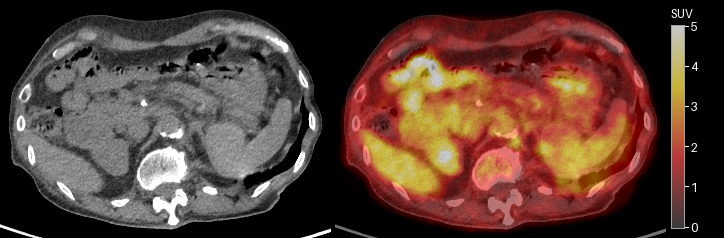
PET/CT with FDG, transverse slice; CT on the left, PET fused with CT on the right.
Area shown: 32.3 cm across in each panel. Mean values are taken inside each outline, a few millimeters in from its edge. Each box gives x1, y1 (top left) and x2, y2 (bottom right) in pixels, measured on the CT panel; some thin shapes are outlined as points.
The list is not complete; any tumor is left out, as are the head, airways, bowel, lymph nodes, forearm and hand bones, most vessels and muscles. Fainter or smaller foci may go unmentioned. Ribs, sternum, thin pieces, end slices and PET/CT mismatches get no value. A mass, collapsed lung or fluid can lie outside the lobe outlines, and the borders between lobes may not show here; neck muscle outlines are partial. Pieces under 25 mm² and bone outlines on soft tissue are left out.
Level of the lung bases and upper abdomen.
| Structure | Location | Uptake |
|---|---|---|
| left adrenal gland | x1=193 y1=119 x2=203 y2=138 | - |
| right kidney | x1=92 y1=135 x2=128 y2=175 | SUVmean about 3.9, similar to the liver |
| liver | x1=32 y1=136 x2=103 y2=192 | SUVmean about 3.6 |
| left lower lobe | outline 303,104 308,113 308,126 300,139 299,155 294,163 265,180 247,186 246,178 271,170 289,155 290,148 300,135 | - |
| pancreas | x1=163 y1=82 x2=215 y2=106 and x1=104 y1=101 x2=132 y2=120 | SUVmean about 2.4, below the liver |
| spleen | x1=206 y1=99 x2=291 y2=177 | SUVmean about 2.9, below the liver |
| stomach | x1=204 y1=65 x2=266 y2=126 | SUVmean about 2.8, below the liver |
| aorta | x1=156 y1=113 x2=182 y2=134 | SUVmean about 2.9, below the liver |
| inferior vena cava | x1=127 y1=118 x2=148 y2=138 | SUVmean about 3.0, below the liver |
| left deep back muscles | x1=180 y1=193 x2=245 y2=217 | SUVmean about 1.2 |
| right deep back muscles | x1=114 y1=204 x2=163 y2=221 | SUVmean about 1.3 |
| vertebrae (parts of two levels) | x1=137 y1=147 x2=185 y2=189 and x1=176 y1=189 x2=186 y2=200 and outline 177,196 183,200 184,204 177,203 174,206 173,214 177,221 175,224 169,224 169,212 163,207 157,210 156,204 161,200 169,204 and x1=153 y1=198 x2=157 y2=207 | SUVmean about 2.3 |
| right ribs | x1=19 y1=85 x2=29 y2=101 and x1=17 y1=116 x2=23 y2=130 and x1=28 y1=146 x2=34 y2=164 and x1=58 y1=183 x2=72 y2=198 and x1=112 y1=199 x2=127 y2=206 | - |
| left ribs | x1=299 y1=72 x2=307 y2=86 and x1=309 y1=114 x2=314 y2=128 and x1=294 y1=153 x2=304 y2=171 and x1=253 y1=183 x2=268 y2=196 and x1=203 y1=187 x2=216 y2=193 | - |
On PET there is increased uptake at x1=106 y1=152 x2=114 y2=159, in or next to the right kidney (peak over SUV 5, where the scale ends).
A focus of increased uptake lies in the lower chest or upper abdomen, right of the midline, at x1=79 y1=59 x2=86 y2=64; peak over SUV 5, where the scale ends. There is a focus of increased uptake in the lower chest or upper abdomen, right of the midline (peak over SUV 5, where the scale ends), at x1=92 y1=62 x2=99 y2=69. There is a focus of increased uptake in the lower chest or upper abdomen, right of the midline (peak over SUV 5, where the scale ends), at x1=97 y1=75 x2=104 y2=83.